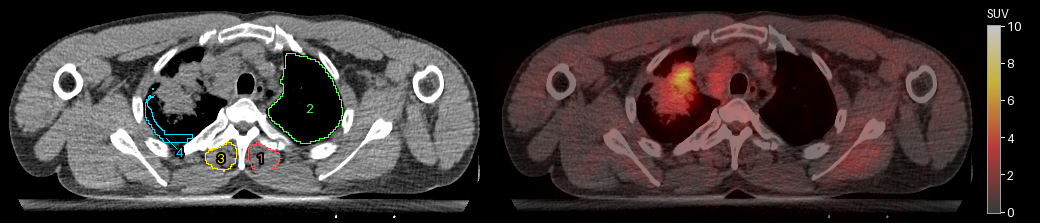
PET/CT with FDG, axial view; CT on the left, PET fused with CT on the right.
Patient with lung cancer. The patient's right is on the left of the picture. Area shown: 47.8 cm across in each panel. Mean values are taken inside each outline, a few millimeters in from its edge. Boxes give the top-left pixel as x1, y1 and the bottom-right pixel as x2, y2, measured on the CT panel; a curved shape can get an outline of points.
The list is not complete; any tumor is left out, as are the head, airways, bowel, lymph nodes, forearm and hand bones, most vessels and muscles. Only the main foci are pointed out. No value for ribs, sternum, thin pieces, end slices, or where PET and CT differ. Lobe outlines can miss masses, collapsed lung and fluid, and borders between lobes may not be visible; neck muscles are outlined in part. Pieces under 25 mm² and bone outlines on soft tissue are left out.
The slice passes through the chest.
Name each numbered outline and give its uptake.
1: left paraspinal muscles, mean SUV 0.6
2: upper lobe of the left lung, mean SUV 0.4
3: right paraspinal muscles, mean SUV 0.9
4: upper lobe of the right lung
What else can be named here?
Left humerus: x1=413 y1=65 x2=443 y2=102; mean SUV 0.5
Right humerus: x1=54 y1=63 x2=82 y2=99; mean SUV 0.5
Left scapula: outline 380,118 391,122 388,133 365,143 338,169 320,178 350,155; mean SUV 1.1
Right scapula: outline 119,127 126,131 165,184 160,183 137,157 122,152 114,145 111,135; mean SUV 0.8
Sternum: x1=217 y1=23 x2=275 y2=42
Vertebrae (parts of two levels): x1=226 y1=98 x2=261 y2=121 and x1=208 y1=125 x2=238 y2=149 and x1=248 y1=127 x2=258 y2=134 and x1=231 y1=135 x2=253 y2=168 and x1=262 y1=139 x2=275 y2=147; mean SUV 1.5
Right ribs: x1=199 y1=32 x2=213 y2=44 and x1=154 y1=50 x2=175 y2=71 and x1=134 y1=98 x2=142 y2=121 and outline 222,110 226,124 206,143 204,149 197,148 186,154 183,152 192,139 217,119 and x1=146 y1=139 x2=167 y2=155
Left ribs: x1=274 y1=27 x2=304 y2=54 and x1=320 y1=53 x2=338 y2=78 and x1=342 y1=110 x2=352 y2=132 and outline 261,117 295,148 291,146 280,148 278,142 260,127 259,120 and x1=311 y1=144 x2=335 y2=157
There is a focus of increased uptake in the chest, right of the midline (SUV up to 7.1 here), at x1=166 y1=63 x2=203 y2=116. There is a focus of increased uptake in the chest, right of the midline (SUV up to 3.5 here), at x1=216 y1=63 x2=236 y2=95.